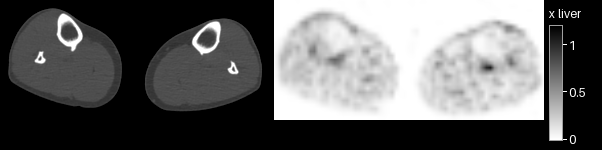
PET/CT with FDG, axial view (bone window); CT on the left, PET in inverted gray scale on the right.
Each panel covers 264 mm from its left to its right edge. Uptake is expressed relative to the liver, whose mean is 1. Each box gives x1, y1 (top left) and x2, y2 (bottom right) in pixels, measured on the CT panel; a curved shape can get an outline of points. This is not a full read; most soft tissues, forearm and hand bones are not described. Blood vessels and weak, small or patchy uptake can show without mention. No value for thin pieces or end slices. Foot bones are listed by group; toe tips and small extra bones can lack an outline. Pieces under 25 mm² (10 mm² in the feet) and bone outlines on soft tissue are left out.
The slice passes through the lower legs.
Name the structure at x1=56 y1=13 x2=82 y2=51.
Right tibia, mean uptake 0.1 times the liver's.
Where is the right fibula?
At x1=35 y1=51 x2=45 y2=64.
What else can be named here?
Left fibula: x1=227 y1=61 x2=238 y2=74
Left tibia: x1=192 y1=21 x2=221 y2=55; mean uptake 0.1 times the liver's